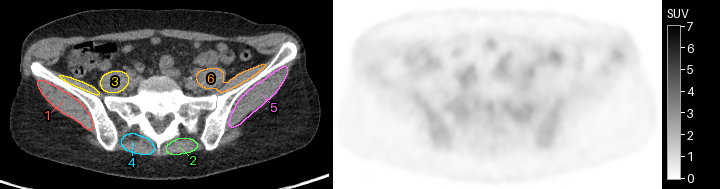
PET/CT with FDG, axial slice; CT on the left, PET in inverted gray scale on the right.
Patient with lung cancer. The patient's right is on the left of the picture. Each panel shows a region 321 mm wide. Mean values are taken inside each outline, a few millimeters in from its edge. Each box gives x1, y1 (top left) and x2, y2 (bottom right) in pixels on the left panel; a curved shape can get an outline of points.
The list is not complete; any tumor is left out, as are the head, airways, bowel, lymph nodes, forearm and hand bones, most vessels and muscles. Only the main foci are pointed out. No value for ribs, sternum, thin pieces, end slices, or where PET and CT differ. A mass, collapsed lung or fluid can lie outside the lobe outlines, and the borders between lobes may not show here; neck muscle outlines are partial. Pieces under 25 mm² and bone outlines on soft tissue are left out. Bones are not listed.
Pelvic level.
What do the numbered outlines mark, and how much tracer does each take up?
1: right gluteus medius, mean SUV 0.7
2: left paraspinal muscles, mean SUV 0.7
3: right psoas and iliacus, mean SUV 0.8
4: right paraspinal muscles, mean SUV 0.7
5: left gluteus medius, mean SUV 0.7
6: left iliopsoas muscle, mean SUV 0.9
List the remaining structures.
Left iliac artery: x1=194 y1=69 x2=201 y2=77
Right iliac artery: x1=127 y1=70 x2=133 y2=75
Left iliac vein: x1=186 y1=80 x2=197 y2=90
Right iliac vein: x1=128 y1=76 x2=136 y2=86
Left gluteus maximus: x1=226 y1=133 x2=237 y2=140
Right gluteus maximus: x1=86 y1=137 x2=94 y2=143